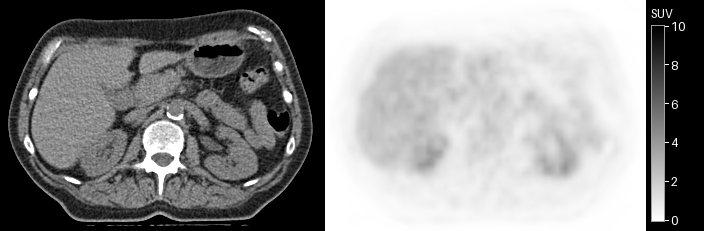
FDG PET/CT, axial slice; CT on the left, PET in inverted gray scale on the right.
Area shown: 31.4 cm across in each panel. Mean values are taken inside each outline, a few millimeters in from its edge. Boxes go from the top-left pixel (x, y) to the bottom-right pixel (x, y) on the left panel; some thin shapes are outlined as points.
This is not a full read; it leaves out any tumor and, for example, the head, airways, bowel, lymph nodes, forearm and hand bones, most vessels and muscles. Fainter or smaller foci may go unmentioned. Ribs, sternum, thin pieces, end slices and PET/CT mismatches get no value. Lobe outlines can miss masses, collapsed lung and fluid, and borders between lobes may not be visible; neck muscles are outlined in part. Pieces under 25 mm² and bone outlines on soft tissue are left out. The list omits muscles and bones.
The slice passes through the abdomen.
[{"structure": "gallbladder", "location": "(105, 89) to (112, 96)"}, {"structure": "left kidney", "location": "(205, 126) to (257, 179)", "uptake": "mean SUV 2.9"}, {"structure": "right kidney", "location": "(81, 129) to (126, 176)", "uptake": "mean SUV 2.9"}, {"structure": "liver", "location": "(31, 46) to (135, 168) and (139, 51) to (184, 73)", "uptake": "mean SUV 2.3"}, {"structure": "pancreas", "location": "(133, 71) to (180, 105)", "uptake": "mean SUV 1.9"}, {"structure": "stomach with its contents", "location": "(179, 44) to (244, 76)", "uptake": "mean SUV 1.0"}, {"structure": "aorta", "location": "(167, 100) to (183, 117)", "uptake": "mean SUV 1.9"}, {"structure": "IVC", "location": "(134, 106) to (149, 116)"}]